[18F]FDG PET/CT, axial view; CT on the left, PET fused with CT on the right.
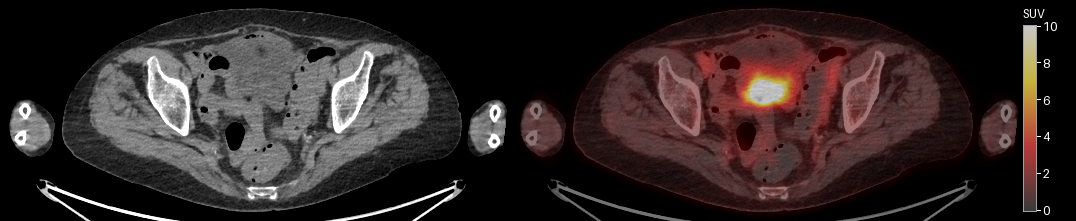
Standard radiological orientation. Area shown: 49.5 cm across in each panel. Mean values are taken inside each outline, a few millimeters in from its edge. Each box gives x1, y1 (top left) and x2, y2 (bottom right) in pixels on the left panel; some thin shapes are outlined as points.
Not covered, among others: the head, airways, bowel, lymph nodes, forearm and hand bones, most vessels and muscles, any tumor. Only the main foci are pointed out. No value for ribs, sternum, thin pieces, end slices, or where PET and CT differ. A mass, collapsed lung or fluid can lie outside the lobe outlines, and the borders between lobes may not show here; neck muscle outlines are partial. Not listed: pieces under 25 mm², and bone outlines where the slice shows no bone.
The slice passes through the pelvis.
Outlined structures:
- Bladder: x1=221 y1=41 x2=260 y2=76 and x1=265 y1=53 x2=293 y2=70; SUV up to 6.0 here
- Left iliac or femoral artery: x1=321 y1=59 x2=330 y2=72
- Right external iliac or femoral artery: x1=185 y1=55 x2=193 y2=64
- Left external iliac vein: x1=316 y1=71 x2=325 y2=95
- Right external iliac vein: x1=190 y1=63 x2=198 y2=75
- Left gluteus maximus: outline 394,122 414,123 399,136 348,161 321,183 308,187 301,184 328,150 356,134; mean SUV 0.8
- Right gluteus maximus: outline 97,124 194,151 212,171 233,186 234,193 223,193 163,161 116,146 100,132; mean SUV 0.8
- Left gluteus medius: x1=357 y1=66 x2=425 y2=128; mean SUV 0.8
- Right gluteus medius: x1=91 y1=81 x2=147 y2=131; mean SUV 0.9
- Left gluteus minimus: outline 382,62 393,64 394,73 379,99 356,123 372,92 376,72; mean SUV 0.7
- Right gluteus minimus: outline 124,73 132,76 161,123 147,116 124,91 120,83 120,76; mean SUV 0.8
- Left iliopsoas muscle: outline 371,43 381,45 383,51 380,54 366,52 351,74 332,82 332,67 357,47; mean SUV 1.1
- Right iliopsoas muscle: x1=132 y1=49 x2=188 y2=84; mean SUV 1.0
- Left iliac bone: x1=331 y1=52 x2=373 y2=132; mean SUV 1.4
- Right iliac bone and acetabulum: x1=147 y1=57 x2=188 y2=135; mean SUV 1.3
- Coccyx or lowest sacrum: x1=247 y1=187 x2=276 y2=198
Further areas of uptake in the abdomen or pelvis: x1=232 y1=72 x2=279 y2=106; peak above the display maximum of SUV 10.